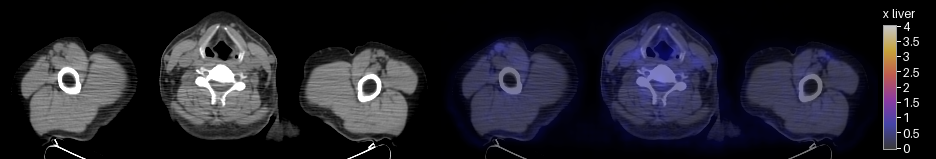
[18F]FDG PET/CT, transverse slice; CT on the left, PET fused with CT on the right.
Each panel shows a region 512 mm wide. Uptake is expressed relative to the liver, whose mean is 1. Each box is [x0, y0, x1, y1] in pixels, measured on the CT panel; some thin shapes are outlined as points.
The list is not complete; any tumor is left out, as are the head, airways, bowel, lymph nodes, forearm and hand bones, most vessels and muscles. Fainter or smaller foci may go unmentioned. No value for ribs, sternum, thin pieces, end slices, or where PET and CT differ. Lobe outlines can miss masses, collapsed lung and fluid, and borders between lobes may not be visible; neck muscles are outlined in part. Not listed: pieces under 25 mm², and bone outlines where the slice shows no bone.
Level of the middle cervical spine.
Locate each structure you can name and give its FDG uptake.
Anatomy and uptake:
Left humerus: [358, 74, 380, 102]; about 0.1 x liver
Right humerus: [58, 67, 80, 93]; about 0.1 x liver
Cervical vertebra: outline 218,65 225,66 233,74 232,81 221,82 212,78 207,80 218,96 221,97 236,84 244,85 242,89 229,91 224,97 224,104 219,101 212,103 210,90 196,83 197,78 206,79 208,70 and [197, 68, 206, 73] and [239, 74, 244, 78]; about 0.6 x liver